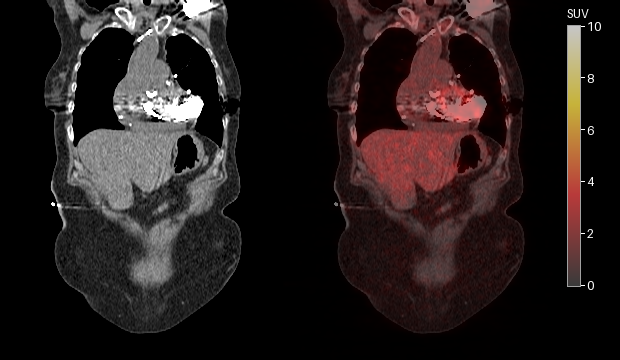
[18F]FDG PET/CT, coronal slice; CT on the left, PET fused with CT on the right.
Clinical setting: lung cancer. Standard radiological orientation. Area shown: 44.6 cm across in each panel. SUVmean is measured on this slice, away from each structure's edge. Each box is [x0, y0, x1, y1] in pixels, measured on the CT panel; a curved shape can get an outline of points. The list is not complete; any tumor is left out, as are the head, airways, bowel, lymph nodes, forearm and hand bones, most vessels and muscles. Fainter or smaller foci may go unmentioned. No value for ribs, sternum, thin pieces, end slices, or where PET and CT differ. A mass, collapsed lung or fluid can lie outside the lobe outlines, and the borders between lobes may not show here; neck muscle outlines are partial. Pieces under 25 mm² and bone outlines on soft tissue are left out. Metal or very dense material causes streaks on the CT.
The plane lies in the front part of the trunk.
Outlined structures:
Liver: [78, 127, 182, 209]; SUVmean 2.2
Left lower lobe: [196, 103, 222, 145]; SUVmean 0.3, well below the liver
Right lower lobe: outline 95,120 117,122 122,126 121,128 95,126 82,134 74,143 73,131 78,131
Right middle lobe: [73, 77, 120, 130]; SUVmean 0.3, well below the liver
Left upper lobe: [167, 34, 217, 106]; SUVmean 0.3, well below the liver
Right upper lobe: [78, 28, 133, 83]; SUVmean 0.3, well below the liver
Stomach: [170, 133, 203, 175]; SUVmean 0.7, well below the liver
Left thyroid lobe: [146, 6, 155, 18] and [152, 0, 157, 3]
Right thyroid lobe: [132, 0, 145, 16]
Myocardium: [151, 84, 187, 123] and outline 187,94 199,96 201,99 202,106 197,117 198,103 194,98 187,96; SUVmean 2.6, above the liver
Right atrium: [113, 77, 141, 123]; SUVmean 1.6, below the liver
Left ventricle: [162, 92, 197, 119]; SUVmean 2.2, similar to the liver
Right ventricle: [131, 97, 171, 130]; SUVmean 1.5, below the liver
Aorta: [128, 39, 157, 91]; SUVmean 1.4, below the liver
Main pulmonary artery: [151, 60, 168, 85]; SUVmean 1.5, below the liver
Left clavicle: [154, 17, 169, 33]; SUVmean 1.9
Right clavicle: [115, 7, 135, 27]; SUVmean 1.6
Right ribs: [104, 22, 119, 27] and [92, 34, 97, 38] and [79, 49, 84, 53] and [75, 62, 79, 70] and [71, 82, 75, 91] and [69, 101, 73, 111] and [67, 126, 72, 140]
Left ribs: [175, 28, 182, 33] and [192, 37, 197, 42] and [206, 49, 211, 55] and [211, 60, 216, 66] and [216, 77, 221, 83] and [222, 118, 225, 126] and [221, 150, 222, 156]